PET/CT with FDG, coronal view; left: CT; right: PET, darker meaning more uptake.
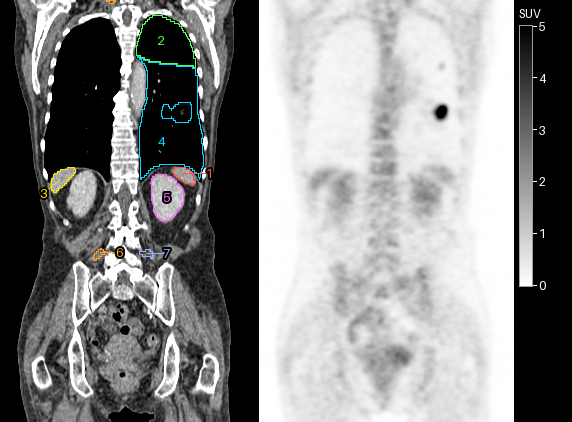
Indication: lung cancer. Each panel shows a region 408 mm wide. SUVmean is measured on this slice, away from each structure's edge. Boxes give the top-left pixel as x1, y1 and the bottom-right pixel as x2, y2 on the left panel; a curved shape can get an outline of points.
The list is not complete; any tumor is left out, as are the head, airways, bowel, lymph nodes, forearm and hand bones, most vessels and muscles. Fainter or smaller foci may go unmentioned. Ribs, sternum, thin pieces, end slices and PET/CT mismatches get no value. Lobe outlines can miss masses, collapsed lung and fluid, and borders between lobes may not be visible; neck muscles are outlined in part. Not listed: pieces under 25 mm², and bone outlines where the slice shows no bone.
The plane lies in the back part of the trunk.
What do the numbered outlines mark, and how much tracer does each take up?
1: spleen, mean SUV 1.5
2: upper lobe of the left lung, mean SUV 0.3
3: liver, mean SUV 1.8
4: lower lobe of the left lung, mean SUV 0.4
5: left kidney, mean SUV 1.8
6: right paraspinal muscles
7: left paraspinal muscles
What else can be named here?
Right kidney: x1=67 y1=171 x2=96 y2=215; mean SUV 1.8
Lower lobe of the right lung: x1=45 y1=64 x2=119 y2=179; mean SUV 0.3
Upper lobe of the right lung: x1=54 y1=19 x2=120 y2=74; mean SUV 0.3
Aorta: x1=130 y1=62 x2=146 y2=117; mean SUV 1.4
Left gluteus maximus: outline 202,308 208,309 216,324 220,339 218,348 214,344 212,332
Right gluteus maximus: x1=25 y1=300 x2=50 y2=359; mean SUV 0.6
Left gluteus medius: x1=172 y1=272 x2=213 y2=352; mean SUV 0.6
Right gluteus medius: x1=46 y1=270 x2=73 y2=333; mean SUV 0.6
Left iliac bone: x1=155 y1=263 x2=175 y2=325; mean SUV 1.4
Left pelvic bone: x1=155 y1=334 x2=179 y2=397; mean SUV 1.0
Right pelvic bone: x1=67 y1=261 x2=91 y2=397; mean SUV 1.2
Sacrum: x1=89 y1=272 x2=156 y2=310; mean SUV 1.4
Right clavicle: x1=70 y1=0 x2=74 y2=1
Left femur: x1=194 y1=353 x2=218 y2=395; mean SUV 0.4
Right femur: x1=32 y1=356 x2=50 y2=389; mean SUV 0.4
Left humerus: x1=202 y1=0 x2=218 y2=7
Right humerus: x1=31 y1=0 x2=50 y2=8; mean SUV 0.3
Left scapula: outline 181,0 201,0 213,9 214,20 212,31 209,35 218,62 218,82 216,87 209,39 203,24 193,8 183,8; mean SUV 0.7
Right scapula: outline 51,0 69,0 70,3 66,12 59,12 54,17 42,41 36,64 38,93 35,93 32,83 32,51 34,48 37,11 45,8; mean SUV 0.8
Vertebrae (parts of 18 levels): x1=120 y1=0 x2=132 y2=3 and x1=111 y1=6 x2=124 y2=14 and x1=128 y1=6 x2=140 y2=14 and x1=111 y1=13 x2=140 y2=29 and x1=118 y1=32 x2=135 y2=44 and x1=121 y1=45 x2=133 y2=57 and x1=121 y1=58 x2=132 y2=70 and x1=120 y1=71 x2=129 y2=82 and x1=122 y1=84 x2=127 y2=87 and x1=115 y1=92 x2=126 y2=97 and x1=113 y1=98 x2=129 y2=110 and x1=113 y1=113 x2=131 y2=125 and x1=111 y1=128 x2=134 y2=140 and x1=111 y1=144 x2=137 y2=158 and x1=111 y1=161 x2=138 y2=177 and x1=113 y1=180 x2=122 y2=192 and x1=125 y1=180 x2=137 y2=192 and x1=109 y1=201 x2=120 y2=226 and x1=128 y1=201 x2=138 y2=217 and x1=108 y1=216 x2=146 y2=247 and x1=129 y1=219 x2=130 y2=224 and x1=106 y1=236 x2=112 y2=248 and x1=135 y1=238 x2=140 y2=250 and x1=109 y1=246 x2=136 y2=265 and x1=103 y1=257 x2=108 y2=267 and x1=138 y1=261 x2=140 y2=265 and x1=109 y1=263 x2=138 y2=275; mean SUV 1.8
Right ribs: x1=79 y1=13 x2=108 y2=23 and x1=63 y1=28 x2=68 y2=35 and x1=115 y1=28 x2=116 y2=35 and x1=55 y1=43 x2=60 y2=50 and x1=51 y1=58 x2=55 y2=67 and x1=49 y1=75 x2=52 y2=85 and x1=48 y1=94 x2=50 y2=104 and x1=45 y1=113 x2=49 y2=123 and x1=40 y1=139 x2=44 y2=151 and x1=43 y1=169 x2=47 y2=177 and x1=50 y1=201 x2=53 y2=209 and x1=64 y1=219 x2=67 y2=224
Left ribs: x1=142 y1=9 x2=170 y2=18 and x1=180 y1=21 x2=185 y2=27 and x1=189 y1=34 x2=195 y2=42 and x1=194 y1=49 x2=198 y2=59 and x1=198 y1=68 x2=201 y2=78 and x1=198 y1=86 x2=201 y2=98 and x1=199 y1=111 x2=203 y2=121 and x1=203 y1=137 x2=206 y2=149 and x1=202 y1=167 x2=205 y2=177 and x1=196 y1=195 x2=199 y2=203 and x1=185 y1=225 x2=187 y2=228
Focal uptake in the left lung field, in or next to the lower lobe of the left lung, at x1=175 y1=105 x2=187 y2=119: peak above the display maximum of SUV 5.